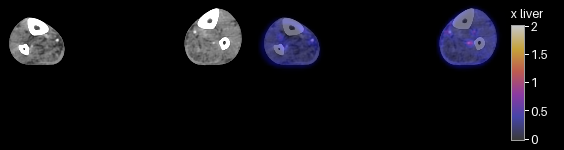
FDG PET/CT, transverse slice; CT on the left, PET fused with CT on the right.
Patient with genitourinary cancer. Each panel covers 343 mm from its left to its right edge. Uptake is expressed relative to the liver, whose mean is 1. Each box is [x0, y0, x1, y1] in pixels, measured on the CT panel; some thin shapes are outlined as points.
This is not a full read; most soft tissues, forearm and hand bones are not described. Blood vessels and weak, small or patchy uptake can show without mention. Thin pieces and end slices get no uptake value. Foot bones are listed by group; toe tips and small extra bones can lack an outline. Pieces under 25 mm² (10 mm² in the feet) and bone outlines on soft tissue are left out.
Lower legs.
Outlined structures:
Left fibula: [219, 37, 229, 49]
Right fibula: [19, 44, 28, 54]
Left tibia: [198, 8, 219, 29]; mean uptake 0.1 times the liver's
Right tibia: [27, 18, 48, 35]; mean uptake 0.2 times the liver's